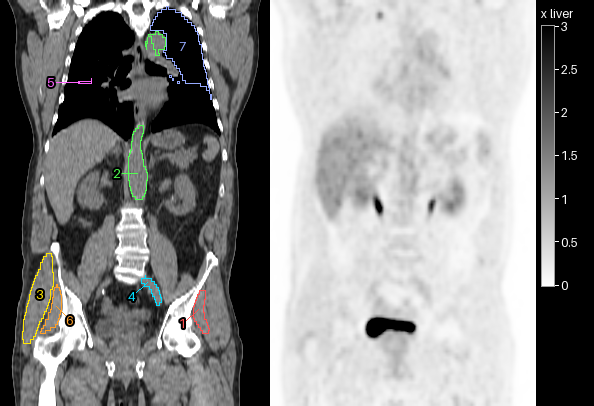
[18F]FDG PET/CT, coronal slice; left: CT; right: PET, darker meaning more uptake.
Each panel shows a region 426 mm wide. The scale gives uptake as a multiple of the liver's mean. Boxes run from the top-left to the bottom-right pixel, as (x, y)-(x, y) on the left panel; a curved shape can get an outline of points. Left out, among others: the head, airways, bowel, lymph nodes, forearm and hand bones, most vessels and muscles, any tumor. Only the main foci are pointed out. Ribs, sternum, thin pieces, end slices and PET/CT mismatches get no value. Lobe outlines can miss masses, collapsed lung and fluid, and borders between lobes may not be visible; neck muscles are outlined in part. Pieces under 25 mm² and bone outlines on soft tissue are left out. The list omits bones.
The plane lies in the middle of the trunk.
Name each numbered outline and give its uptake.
1: left gluteus minimus, mean uptake 0.3 times the liver's
2: aorta, mean uptake 0.8 times the liver's
3: right gluteus medius, mean uptake 0.4 times the liver's
4: left iliac vein
5: right middle lobe
6: right gluteus minimus, mean uptake 0.4 times the liver's
7: left upper lobe, mean uptake 0.3 times the liver's
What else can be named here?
Left adrenal gland: (149, 153)-(158, 168)
Right adrenal gland: (109, 144)-(121, 158)
Urinary bladder: (96, 319)-(144, 336); peak over 3 x liver, where the scale ends
Left kidney: (166, 175)-(195, 214); mean uptake 1.1 times the liver's
Right kidney: (78, 172)-(104, 208); mean uptake 1.1 times the liver's
Liver: (45, 119)-(118, 224); mean uptake on this slice 1.0 times the whole liver's mean
Left lower lobe: (152, 75)-(219, 133); mean uptake 0.2 times the liver's
Right lower lobe: (53, 75)-(132, 140) and (122, 81)-(129, 86) and (108, 72)-(111, 74); mean uptake 0.4 times the liver's
Right upper lobe: (67, 12)-(132, 83); mean uptake 0.3 times the liver's
Pancreas: (169, 150)-(195, 168); mean uptake 0.6 times the liver's
Spleen: (203, 134)-(219, 161); mean uptake 0.7 times the liver's
Stomach: (152, 128)-(184, 149); mean uptake 0.6 times the liver's
Left atrium: (129, 84)-(159, 102)
Right iliac vein: (95, 278)-(110, 296)
Portal and splenic vein: (160, 153)-(177, 158)
Pulmonary artery: (158, 59)-(177, 74)
Left gluteus medius: (207, 269)-(226, 330); mean uptake 0.3 times the liver's
Left iliopsoas: outline (151, 219) (153, 219) (158, 233) (168, 240) (173, 250) (177, 284) (180, 283) (185, 275) (191, 275) (192, 278) (195, 278) (202, 262) (204, 265) (203, 274) (198, 283) (188, 289) (187, 293) (184, 293) (179, 299) (174, 299) (173, 302) (168, 302) (165, 299) (158, 278) (155, 277) (152, 271) (151, 250) (148, 243) and (191, 359)-(201, 377); mean uptake 0.3 times the liver's
Right iliopsoas: (62, 215)-(115, 299); mean uptake 0.4 times the liver's
On PET there is increased uptake at (160, 200)-(163, 208), in or next to the left kidney (peak uptake 2.7 times the liver's mean). On PET there is increased uptake at (104, 197)-(112, 211), in or next to the right kidney (peak over 3 x liver, where the scale ends).
A focus of increased uptake lies in the right lung field, in or next to the right upper lobe, at (108, 12)-(110, 18); peak uptake 1.5 times the liver's mean.